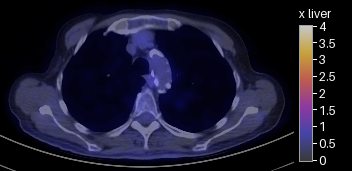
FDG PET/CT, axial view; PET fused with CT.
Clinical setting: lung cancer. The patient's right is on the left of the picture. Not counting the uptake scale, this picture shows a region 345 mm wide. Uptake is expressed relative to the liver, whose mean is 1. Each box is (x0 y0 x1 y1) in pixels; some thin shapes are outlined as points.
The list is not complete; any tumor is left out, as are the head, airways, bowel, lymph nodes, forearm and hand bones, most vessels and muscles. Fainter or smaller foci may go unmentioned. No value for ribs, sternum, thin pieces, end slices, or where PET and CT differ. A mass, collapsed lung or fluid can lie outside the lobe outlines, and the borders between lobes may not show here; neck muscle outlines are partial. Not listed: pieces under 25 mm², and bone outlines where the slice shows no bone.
The slice passes through the chest.
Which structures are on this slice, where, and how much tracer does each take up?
| Structure | Location | Uptake |
|---|---|---|
| lower lobe of the left lung | outline 163,113 170,118 189,123 190,125 202,129 181,129 168,122 | - |
| lower lobe of the right lung | (92 116 127 130) | - |
| upper lobe of the left lung | (157 27 234 128) | about 0.2 x liver |
| upper lobe of the right lung | (62 32 143 128) | about 0.2 x liver |
| aorta | (151 56 169 81) | - |
| left paraspinal muscles | (150 131 172 147) | about 0.3 x liver |
| right paraspinal muscles | (120 130 142 146) | about 0.4 x liver |
| left scapula | outline 248,107 254,107 257,110 256,112 246,114 239,123 233,128 212,138 204,149 195,148 196,145 204,143 217,134 235,125 | - |
| right scapula | outline 44,105 50,108 53,116 60,125 76,133 89,143 95,144 98,148 89,149 80,137 64,130 49,114 41,113 40,108 | - |
| sternum | (124 15 170 32) | - |
| vertebrae (parts of two levels) | (134 90 157 116) and (151 122 157 125) and (131 123 159 148) | about 0.6 x liver |
| right ribs | (106 26 114 32) and (74 36 85 53) and (57 74 61 89) and (60 101 67 114) and (108 120 131 136) and (76 123 87 133) | - |
| left ribs | (214 41 222 55) and (234 72 239 86) and (232 97 238 109) and (158 115 197 137) and (216 118 225 128) | - |